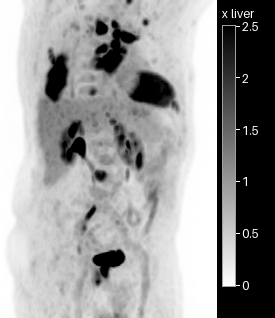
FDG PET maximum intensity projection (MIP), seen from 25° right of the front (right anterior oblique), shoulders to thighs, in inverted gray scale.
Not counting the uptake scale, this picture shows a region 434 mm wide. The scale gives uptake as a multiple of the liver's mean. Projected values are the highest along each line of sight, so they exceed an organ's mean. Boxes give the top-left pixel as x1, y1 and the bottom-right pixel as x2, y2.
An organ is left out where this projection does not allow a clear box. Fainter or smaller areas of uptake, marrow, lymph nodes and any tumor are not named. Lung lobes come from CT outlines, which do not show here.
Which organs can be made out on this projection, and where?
Organs that stand out:
- Heart: x1=101 y1=60 x2=176 y2=113; peak above 2.5 times the liver's mean, the top of the scale
- Liver: x1=36 y1=94 x2=151 y2=195; projected value about 1.1 x the liver's mean
- Right kidney: x1=53 y1=117 x2=89 y2=165; peak above 2.5 times the liver's mean, the top of the scale
- Left kidney: x1=110 y1=122 x2=146 y2=170; peak above 2.5 times the liver's mean, the top of the scale
- Urinary bladder: x1=90 y1=249 x2=126 y2=278; peak above 2.5 times the liver's mean, the top of the scale
Focal uptake in the chest, near the midline, at x1=120 y1=29 x2=140 y2=45: peak above 2.5 times the liver's mean, the top of the scale. Increased uptake in the chest, right of the midline covers x1=43 y1=52 x2=70 y2=103 (peak above 2.5 times the liver's mean, the top of the scale). An area of increased uptake lies in the chest, near the midline, covering x1=90 y1=19 x2=128 y2=70; peak above 2.5 times the liver's mean, the top of the scale. A focus of increased uptake lies over the spine, at x1=94 y1=169 x2=106 y2=180; peak above 2.5 times the liver's mean, the top of the scale. Focal uptake in the chest, left of the midline, at x1=141 y1=19 x2=149 y2=25: peak uptake 2.3 times the liver's mean.
Further areas of uptake project over the abdomen or pelvis at x1=85 y1=204 x2=96 y2=218; peak above 2.5 times the liver's mean, the top of the scale.